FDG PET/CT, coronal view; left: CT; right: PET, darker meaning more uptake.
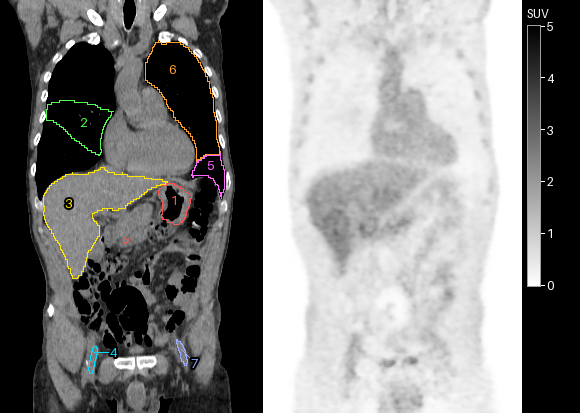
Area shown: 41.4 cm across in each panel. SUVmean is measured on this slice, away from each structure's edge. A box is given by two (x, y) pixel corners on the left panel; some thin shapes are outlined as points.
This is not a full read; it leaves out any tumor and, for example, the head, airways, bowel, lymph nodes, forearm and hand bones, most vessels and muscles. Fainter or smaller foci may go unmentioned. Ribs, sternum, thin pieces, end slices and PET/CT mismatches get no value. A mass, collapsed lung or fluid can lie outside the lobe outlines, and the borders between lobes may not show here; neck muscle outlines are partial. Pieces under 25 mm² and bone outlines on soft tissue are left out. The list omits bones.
The plane lies in the front part of the trunk.
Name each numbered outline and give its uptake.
1: stomach, SUVmean about 0.9
2: right middle lobe, SUVmean about 0.4
3: liver, SUVmean about 1.8
4: right external iliac or femoral vein
5: left lower lobe, SUVmean about 0.2
6: left upper lobe, SUVmean about 0.3
7: left external iliac or femoral artery
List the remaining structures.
Urinary bladder: (130, 350)-(141, 354)
Gallbladder: (88, 241)-(103, 257); SUVmean about 0.8
Right lower lobe: (35, 121)-(99, 198); SUVmean about 0.3
Right upper lobe: (47, 42)-(113, 110); SUVmean about 0.3
Pancreas: (115, 202)-(152, 236); SUVmean about 1.5
Left thyroid lobe: (134, 0)-(144, 25); SUVmean about 0.8
Right thyroid lobe: (110, 0)-(122, 25); SUVmean about 1.1
Myocardium: (148, 123)-(196, 173); SUVmean about 1.2
Right atrium: (103, 112)-(132, 164); SUVmean about 1.3
Left ventricle: (161, 132)-(190, 168); SUVmean about 1.4
Right ventricle: (126, 107)-(166, 173); SUVmean about 1.4
Aorta: (114, 58)-(143, 124); SUVmean about 1.6
Right external iliac or femoral artery: outline (92, 336) (94, 342) (88, 353) (87, 372) (85, 377) (82, 377) (82, 366) (87, 356) (87, 343) (89, 337)
Left femoral vein: (173, 350)-(178, 361)
Inferior vena cava: (105, 165)-(121, 173)
Portal and splenic vein: (98, 209)-(113, 215)
Pulmonary artery: (140, 88)-(164, 110); SUVmean about 1.4
Left iliopsoas: (189, 315)-(205, 352)
Right iliopsoas: (55, 318)-(86, 370); SUVmean about 0.6